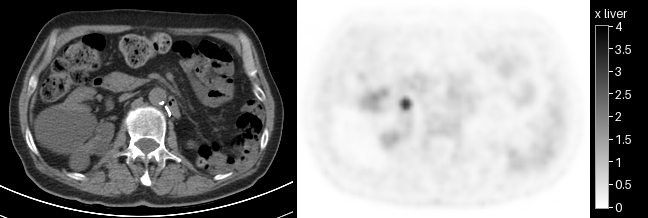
PET/CT with FDG, axial slice; left: CT; right: PET, darker meaning more uptake.
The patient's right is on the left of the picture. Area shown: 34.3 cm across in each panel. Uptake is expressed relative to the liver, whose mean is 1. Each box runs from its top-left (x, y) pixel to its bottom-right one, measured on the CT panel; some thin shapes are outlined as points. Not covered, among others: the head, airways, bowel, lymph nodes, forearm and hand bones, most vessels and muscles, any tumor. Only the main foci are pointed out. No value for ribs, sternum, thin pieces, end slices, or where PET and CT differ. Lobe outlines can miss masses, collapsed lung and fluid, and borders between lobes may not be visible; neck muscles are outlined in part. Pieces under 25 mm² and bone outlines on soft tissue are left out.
Abdominal level.
The right kidney is at (61, 86) to (114, 153), mean uptake 0.8 times the liver's. Liver: (30, 98) to (35, 106). The pancreas is at (110, 72) to (134, 89). Aorta (148, 88) to (166, 105): mean uptake 0.8 times the liver's. Inferior vena cava at (119, 93) to (129, 99). Left deep back muscles, (152, 162) to (206, 194), mean uptake 0.2 times the liver's. Right deep back muscles, (88, 161) to (139, 193), mean uptake 0.3 times the liver's. Left psoas at (169, 129) to (175, 147). The right psoas is at (116, 127) to (124, 144). Vertebrae (parts of two levels) (121, 108) to (179, 167) and (141, 173) to (150, 185): mean uptake 0.7 times the liver's. The right ribs are at (29, 82) to (34, 92) and (26, 130) to (35, 152) and (68, 173) to (83, 179). Left ribs at (255, 88) to (264, 99) and (261, 130) to (267, 148) and (215, 173) to (230, 179).
On PET there is increased uptake at (104, 99) to (112, 109), in or next to the right kidney (peak uptake 3.1 times the liver's mean).